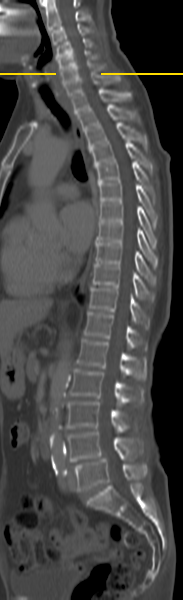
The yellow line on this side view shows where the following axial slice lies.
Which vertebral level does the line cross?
The line crosses the C6 vertebral body.
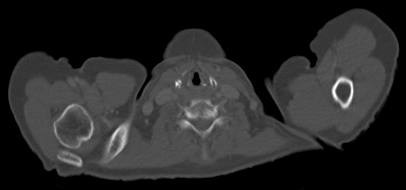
CT, axial slice, bone window.
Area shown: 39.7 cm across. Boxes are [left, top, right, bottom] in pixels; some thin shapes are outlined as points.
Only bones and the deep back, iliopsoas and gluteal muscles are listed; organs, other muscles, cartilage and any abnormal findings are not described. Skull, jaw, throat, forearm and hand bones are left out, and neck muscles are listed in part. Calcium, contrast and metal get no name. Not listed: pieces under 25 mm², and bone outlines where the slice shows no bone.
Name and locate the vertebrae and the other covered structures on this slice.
C6 vertebra: [184, 100, 218, 117] and [196, 131, 206, 137]. Part of C7 at [199, 117, 229, 134] and [178, 120, 197, 130]. Right clavicle at [101, 119, 129, 161]. Left humerus at [332, 75, 353, 109]. Right humerus at [53, 103, 93, 149]. Right scapula at [58, 148, 81, 166]. The left deep back muscles (part) are at [212, 134, 231, 154]. Right deep back muscles (part) at [172, 134, 195, 154].